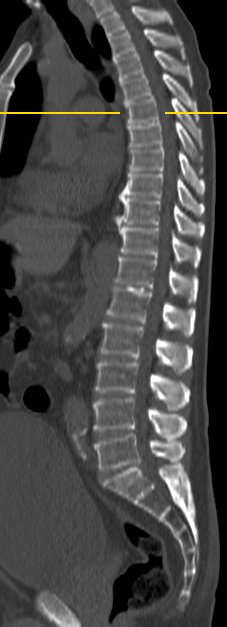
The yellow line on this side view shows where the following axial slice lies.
The line runs through the body of T6.
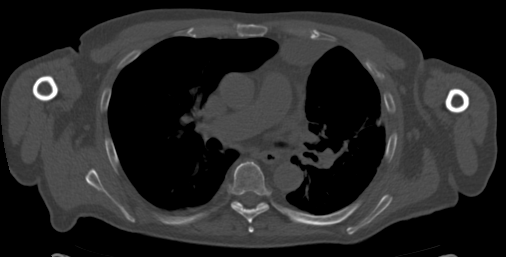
Axial CT, bone window.
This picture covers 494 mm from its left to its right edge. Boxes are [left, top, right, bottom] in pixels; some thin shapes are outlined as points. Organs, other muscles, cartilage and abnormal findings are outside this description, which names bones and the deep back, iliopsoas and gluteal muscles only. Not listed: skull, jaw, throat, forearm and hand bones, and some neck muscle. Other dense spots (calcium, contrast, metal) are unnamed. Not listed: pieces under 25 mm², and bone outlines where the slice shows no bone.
T6 vertebra at [232, 162, 267, 195] and [231, 202, 268, 221]. Left 3rd rib: [311, 30, 334, 40]. The left 4th rib is at [366, 62, 384, 78]. The left 5th rib is at [385, 95, 394, 112]. Left 6th rib at [385, 133, 396, 161]. The left 7th rib is at outline 270,192 275,203 312,216 331,215 351,205 357,206 336,223 294,222 271,203. Right 3rd rib at [175, 28, 194, 37]. The right 4th rib is at [117, 51, 139, 67]. Right 5th rib at [100, 88, 110, 112]. The right 6th rib is at [106, 139, 117, 174]. The right 7th rib is at [160, 208, 214, 223]. The sternum is at [236, 24, 267, 36]. The left humerus is at [445, 88, 469, 112]. Right humerus: [32, 75, 57, 101]. Left scapula at outline 385,195 391,198 388,205 368,223 349,233 347,229 363,220. Right scapula at outline 92,169 96,172 104,189 133,218 133,221 130,221 109,197 87,182 86,175. Left deep back muscles: [255, 213, 294, 234]. Right deep back muscles at [206, 212, 245, 234].